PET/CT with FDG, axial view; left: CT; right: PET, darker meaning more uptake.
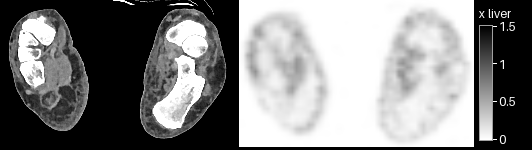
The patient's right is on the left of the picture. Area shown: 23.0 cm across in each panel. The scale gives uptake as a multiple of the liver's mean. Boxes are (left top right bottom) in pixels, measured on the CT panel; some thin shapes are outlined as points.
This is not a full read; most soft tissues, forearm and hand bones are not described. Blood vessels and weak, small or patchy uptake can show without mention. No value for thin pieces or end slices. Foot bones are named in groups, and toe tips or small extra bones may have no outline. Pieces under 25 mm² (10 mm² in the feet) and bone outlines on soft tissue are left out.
Ankle or foot level.
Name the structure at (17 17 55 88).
Right tarsal bones, about 0.2 x liver.
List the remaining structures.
Left tarsal bones: (154 19 208 128); about 0.1 x liver